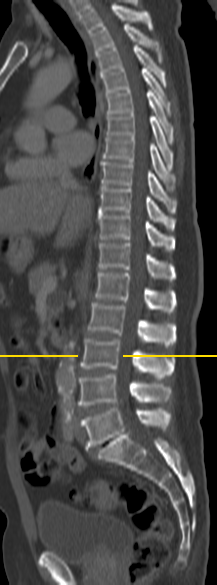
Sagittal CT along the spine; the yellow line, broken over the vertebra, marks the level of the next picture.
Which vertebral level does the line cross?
The line runs through the body of L3.
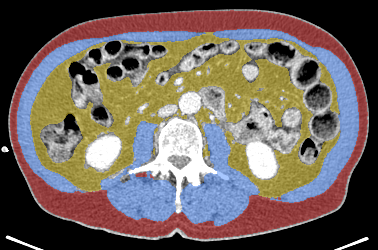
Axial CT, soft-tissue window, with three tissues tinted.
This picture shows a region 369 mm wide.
Cross-sectional areas at the third lumbar vertebra:
Yellow: visceral fat, 169 cm²
Red: subcutaneous fat, 140 cm²
Blue: skeletal muscle, 143 cm²